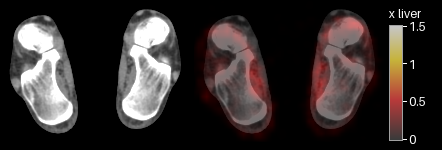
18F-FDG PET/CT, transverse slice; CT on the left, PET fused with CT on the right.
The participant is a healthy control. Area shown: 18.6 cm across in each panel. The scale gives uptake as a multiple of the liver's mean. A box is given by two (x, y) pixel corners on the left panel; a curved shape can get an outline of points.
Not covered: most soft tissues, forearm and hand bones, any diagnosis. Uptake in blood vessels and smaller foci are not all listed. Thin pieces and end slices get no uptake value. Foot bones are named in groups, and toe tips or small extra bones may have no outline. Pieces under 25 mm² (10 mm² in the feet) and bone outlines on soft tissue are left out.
Ankle or foot level.
Structures:
Left tarsal bones: (123, 17)-(171, 119); mean uptake 0.1 times the liver's
Right tarsal bones: (18, 24)-(71, 124); mean uptake 0.1 times the liver's